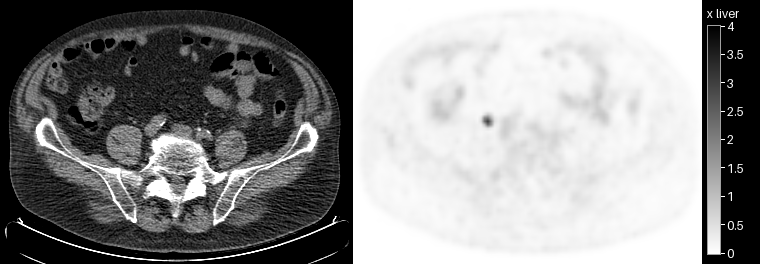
PET/CT with FDG, axial slice; left: CT; right: PET, darker meaning more uptake.
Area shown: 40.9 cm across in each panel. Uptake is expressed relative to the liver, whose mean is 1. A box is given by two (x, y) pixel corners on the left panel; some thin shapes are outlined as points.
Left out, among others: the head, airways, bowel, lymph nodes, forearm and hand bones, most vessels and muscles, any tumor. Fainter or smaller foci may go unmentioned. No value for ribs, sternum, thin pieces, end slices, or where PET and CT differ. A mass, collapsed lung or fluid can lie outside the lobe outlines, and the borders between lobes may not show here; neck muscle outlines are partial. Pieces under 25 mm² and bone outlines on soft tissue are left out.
Pelvis.
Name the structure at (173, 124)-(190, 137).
Left iliac vein.
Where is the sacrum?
At (120, 170)-(138, 183) and (219, 174)-(226, 180).
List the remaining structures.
Left iliac artery: (194, 127)-(212, 139)
Left gluteus medius: (240, 154)-(309, 202); mean uptake 0.2 times the liver's
Right psoas: (107, 126)-(140, 160); mean uptake 0.2 times the liver's
Right ilium: outline (45, 118) (51, 121) (64, 147) (76, 157) (96, 166) (119, 170) (121, 183) (135, 205) (134, 222) (125, 216) (113, 200) (100, 175) (39, 142) (36, 128); mean uptake 0.3 times the liver's
Vertebra: (141, 136)-(218, 183) and (152, 183)-(201, 204) and (173, 210)-(177, 216); mean uptake 0.5 times the liver's
Left psoas: (214, 131)-(244, 163); mean uptake 0.2 times the liver's
Left iliacus: outline (293, 131) (295, 131) (294, 139) (283, 154) (271, 160) (239, 167) (240, 163) (278, 149)
Left deep back muscles: (182, 202)-(210, 230); mean uptake 0.2 times the liver's
Right iliac vein: (144, 123)-(157, 136)
Left gluteus maximus: (234, 203)-(264, 222)
Right gluteus medius: outline (45, 150) (97, 177) (105, 185) (108, 197) (56, 174) (43, 159) (42, 152); mean uptake 0.2 times the liver's
Right iliacus: (78, 152)-(109, 165)
Right iliac artery: (151, 113)-(166, 125)
Left ilium: outline (304, 124) (314, 129) (317, 135) (312, 149) (254, 174) (236, 195) (232, 209) (223, 220) (214, 224) (213, 211) (231, 173) (280, 158) (290, 149); mean uptake 0.3 times the liver's
Right deep back muscles: (138, 199)-(169, 230); mean uptake 0.2 times the liver's
Right gluteus maximus: (89, 200)-(116, 221); mean uptake 0.2 times the liver's
Further areas of uptake in the abdomen or pelvis: (131, 118)-(137, 124); peak uptake 3.0 times the liver's mean.